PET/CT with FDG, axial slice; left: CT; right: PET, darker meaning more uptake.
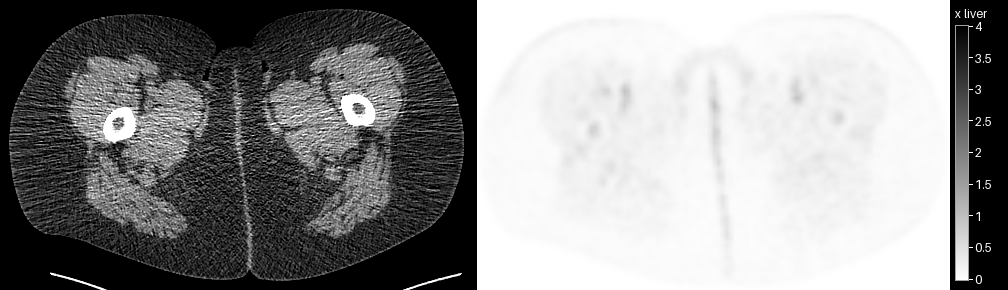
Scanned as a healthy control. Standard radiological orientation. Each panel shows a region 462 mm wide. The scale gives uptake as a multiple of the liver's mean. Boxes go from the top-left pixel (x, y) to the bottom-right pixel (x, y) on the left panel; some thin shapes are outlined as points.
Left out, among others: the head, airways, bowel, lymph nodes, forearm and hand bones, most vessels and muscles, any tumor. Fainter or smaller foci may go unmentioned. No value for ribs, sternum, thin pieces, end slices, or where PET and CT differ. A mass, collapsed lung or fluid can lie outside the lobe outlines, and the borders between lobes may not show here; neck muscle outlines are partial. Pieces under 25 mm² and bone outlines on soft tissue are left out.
Upper thighs.
On this slice:
Left gluteus maximus: (317, 153) to (387, 233); mean uptake 0.2 times the liver's
Right gluteus maximus: (86, 163) to (182, 235); mean uptake 0.2 times the liver's
Left femur: (341, 93) to (375, 126); mean uptake 0.3 times the liver's
Right femur: (103, 107) to (135, 141); mean uptake 0.3 times the liver's